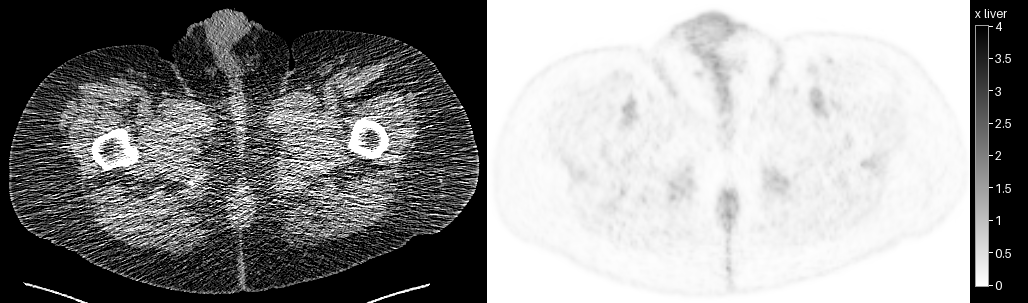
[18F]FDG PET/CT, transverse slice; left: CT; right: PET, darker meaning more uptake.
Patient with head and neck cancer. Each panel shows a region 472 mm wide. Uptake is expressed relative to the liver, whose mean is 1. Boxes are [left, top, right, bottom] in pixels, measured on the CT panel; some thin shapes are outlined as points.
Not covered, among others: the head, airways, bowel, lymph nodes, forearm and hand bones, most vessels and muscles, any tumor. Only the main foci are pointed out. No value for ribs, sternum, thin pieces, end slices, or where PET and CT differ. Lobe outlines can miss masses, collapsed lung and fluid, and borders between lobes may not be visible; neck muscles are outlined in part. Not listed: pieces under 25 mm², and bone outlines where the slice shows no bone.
Level of the upper thighs, below the pelvic bones.
| Structure | Location | Uptake |
|---|---|---|
| left gluteus maximus | [287, 173, 392, 245] | about 0.2 x liver |
| right gluteus maximus | [88, 186, 199, 251] | about 0.2 x liver |
| right ischium | [190, 177, 199, 184] | - |
| left femur | [348, 118, 388, 159] | about 0.2 x liver |
| right femur | [91, 128, 138, 170] | about 0.2 x liver |